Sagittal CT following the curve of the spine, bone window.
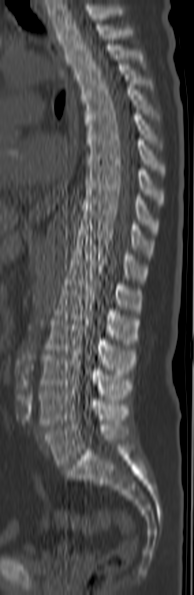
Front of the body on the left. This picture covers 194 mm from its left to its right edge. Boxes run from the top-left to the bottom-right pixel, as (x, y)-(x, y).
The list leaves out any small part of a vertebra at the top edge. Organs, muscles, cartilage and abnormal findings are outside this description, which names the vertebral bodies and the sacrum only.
[{"structure": "C7", "location": "(46, 0)-(65, 11) (only partly shown)"}, {"structure": "T1", "location": "(53, 10)-(74, 35)"}, {"structure": "T2", "location": "(63, 30)-(82, 54)"}, {"structure": "T3", "location": "(71, 53)-(95, 71)"}, {"structure": "T4", "location": "(78, 70)-(106, 94)"}, {"structure": "T5", "location": "(86, 94)-(111, 114)"}, {"structure": "T6", "location": "(87, 115)-(116, 139)"}, {"structure": "T7", "location": "(90, 139)-(119, 159)"}, {"structure": "T8", "location": "(89, 160)-(120, 184)"}, {"structure": "T9", "location": "(86, 185)-(118, 209)"}, {"structure": "T10", "location": "(82, 209)-(115, 234)"}, {"structure": "T11", "location": "(75, 230)-(111, 264)"}, {"structure": "T12", "location": "(66, 260)-(100, 289)"}, {"structure": "L1", "location": "(57, 290)-(93, 320)"}, {"structure": "L2", "location": "(46, 320)-(85, 351)"}, {"structure": "L3", "location": "(42, 355)-(80, 384)"}, {"structure": "L4", "location": "(40, 395)-(74, 424)"}, {"structure": "L5", "location": "(48, 425)-(82, 464)"}, {"structure": "sacrum and coccyx", "location": "(66, 445)-(160, 574)"}]